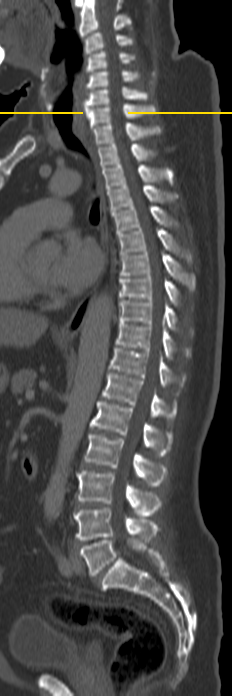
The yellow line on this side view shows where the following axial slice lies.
The line runs through the body of C7.
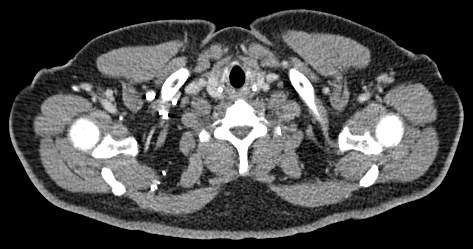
Transverse CT slice, soft-tissue window.
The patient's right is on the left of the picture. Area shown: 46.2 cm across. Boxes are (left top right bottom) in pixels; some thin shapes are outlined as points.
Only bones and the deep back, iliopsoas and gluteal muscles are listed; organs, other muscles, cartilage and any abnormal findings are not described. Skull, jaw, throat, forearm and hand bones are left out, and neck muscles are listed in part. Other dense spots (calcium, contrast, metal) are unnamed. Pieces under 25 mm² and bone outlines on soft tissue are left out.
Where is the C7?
Outline 238,101 245,102 256,117 263,117 268,122 265,133 256,135 246,147 246,169 243,172 240,172 238,148 226,138 215,135 216,128 223,124 212,126 226,116 227,108.
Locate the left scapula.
At (339 126 385 154) and (360 165 378 186).
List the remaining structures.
Part of T1: (200 131 208 140) and (275 128 280 133)
Left clavicle: (290 69 316 111)
Right paraspinal muscles (part): (204 142 234 173)
Right clavicle: (161 68 188 102)
Right humerus: (69 118 101 151)
Left paraspinal muscles (part): (250 139 277 173)
Left humerus: (373 115 403 147)
Right scapula: (88 133 137 159) and (102 166 125 194)